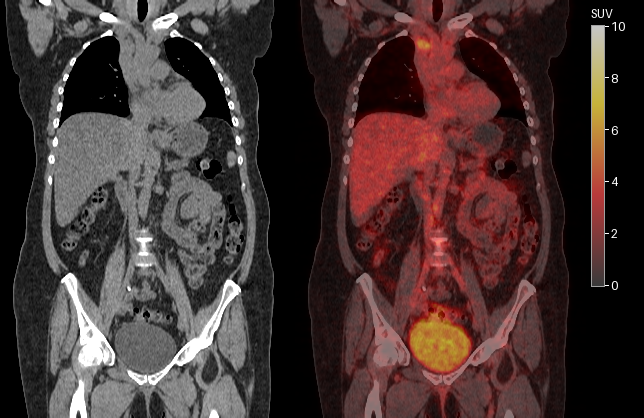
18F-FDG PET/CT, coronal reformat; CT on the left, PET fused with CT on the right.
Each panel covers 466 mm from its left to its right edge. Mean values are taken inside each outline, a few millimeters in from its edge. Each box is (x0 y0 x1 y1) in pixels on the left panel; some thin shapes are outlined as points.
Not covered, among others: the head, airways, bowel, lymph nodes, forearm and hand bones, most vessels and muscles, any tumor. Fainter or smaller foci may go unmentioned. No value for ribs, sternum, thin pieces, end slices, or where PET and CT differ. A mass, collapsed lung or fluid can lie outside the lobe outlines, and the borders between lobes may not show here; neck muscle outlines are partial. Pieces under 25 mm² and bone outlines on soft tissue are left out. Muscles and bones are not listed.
The plane lies in the middle of the trunk.
Anatomy and uptake:
- Liver: (54 112 148 226); SUVmean 3.0
- Left lower lobe: (220 116 231 125)
- Right lower lobe: outline 67,105 99,105 107,109 125,109 127,107 129,111 126,115 118,115 111,111 73,111 59,123 62,107
- Right middle lobe: (63 84 127 108); SUVmean 0.7
- Left upper lobe: (165 37 228 115); SUVmean 0.6
- Right upper lobe: (65 37 123 87); SUVmean 0.7
- Pancreas: (168 157 188 170); SUVmean 1.9
- Spleen: (226 150 235 166)
- Stomach: (156 122 207 156); SUVmean 1.1
- Myocardium: outline 175,82 188,82 205,101 204,108 199,115 186,123 169,123 163,117 185,118 192,114 198,106 196,96 187,89 172,89; SUVmean 1.8
- Left atrium: (144 92 169 113)
- Right atrium: (132 97 150 117); SUVmean 2.6
- Left ventricle: (163 90 197 117); SUVmean 2.3
- Aorta: (135 45 159 85) and (137 163 156 216); SUVmean 2.6
- Left iliac or femoral artery: outline 155,262 159,264 166,276 168,290 166,290 163,286 163,281 161,280 156,269
- Left iliac or femoral vein: (142 266 157 276) and (177 317 183 331)
- Right iliac or femoral vein: outline 130,259 133,259 133,269 121,298 124,312 119,314 116,307 120,299 122,283
- Inferior vena cava: (126 156 138 230) and (130 111 149 136); SUVmean 2.5
- Portal and splenic vein: (165 165 171 170)
- Pulmonary artery: (149 62 167 78); SUVmean 2.8
Focal uptake in the chest, right of the midline, at (121 37 136 50): peak SUV 5.9 in this picture.
There is increased uptake at (115 311 174 370) and (138 304 148 310) (highest among them: peak SUV 7.3 in this picture).